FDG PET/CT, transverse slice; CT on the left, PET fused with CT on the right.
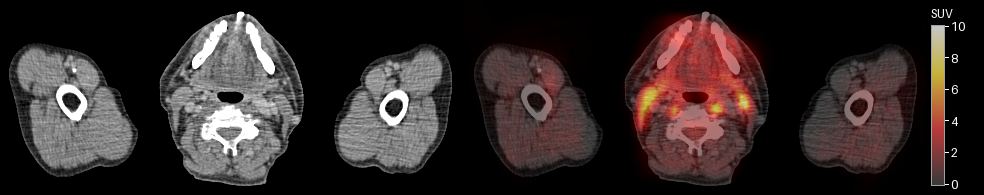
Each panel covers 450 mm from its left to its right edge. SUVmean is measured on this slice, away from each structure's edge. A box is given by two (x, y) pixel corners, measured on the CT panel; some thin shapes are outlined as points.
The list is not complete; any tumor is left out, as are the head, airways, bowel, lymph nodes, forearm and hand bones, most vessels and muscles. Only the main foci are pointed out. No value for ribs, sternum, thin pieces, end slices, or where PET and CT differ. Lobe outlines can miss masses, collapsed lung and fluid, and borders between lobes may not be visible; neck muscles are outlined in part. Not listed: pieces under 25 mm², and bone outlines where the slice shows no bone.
Level of the middle cervical spine.
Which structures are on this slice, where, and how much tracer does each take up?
Anatomy and uptake:
Left humerus: (380, 90)-(407, 125); SUVmean about 0.9
Right humerus: (57, 84)-(86, 120); SUVmean about 0.4
Cervical vertebra: (202, 110)-(259, 155); SUVmean about 1.8
Increased uptake at the level of the middle of the neck, left of the midline, in front of the spine covers (234, 44)-(287, 116) (peak SUV 9.2 in this picture). Increased uptake at the level of the middle of the neck, right of the midline, in front of the spine covers (171, 57)-(220, 127) (peak SUV 7.7 in this picture). There is a focus of increased uptake at the level of the middle of the neck, over 4 cm in front of the spine (peak SUV 4.1 in this picture), at (201, 29)-(230, 50). Focal uptake at the level of the middle of the neck, over 4 cm in front of the spine, left of the midline, at (256, 35)-(273, 56): peak SUV 3.6 in this picture. There is a focus of increased uptake at the level of the middle of the neck, over 4 cm in front of the spine (peak SUV 3.4 in this picture), at (231, 27)-(252, 41). There is a focus of increased uptake at the level of the middle of the neck, over 4 cm in front of the spine, near the midline (peak SUV 3.4 in this picture), at (224, 52)-(234, 64).